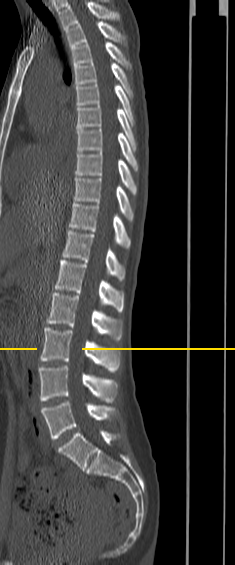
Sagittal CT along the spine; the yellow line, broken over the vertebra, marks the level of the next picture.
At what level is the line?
The line runs through the body of L3.
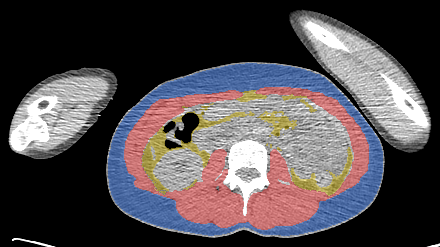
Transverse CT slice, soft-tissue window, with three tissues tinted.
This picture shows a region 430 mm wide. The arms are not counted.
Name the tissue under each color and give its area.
Blue: subcutaneous fat, 108 cm²
Yellow: visceral fat, 30 cm²
Red: skeletal muscle, 106 cm²